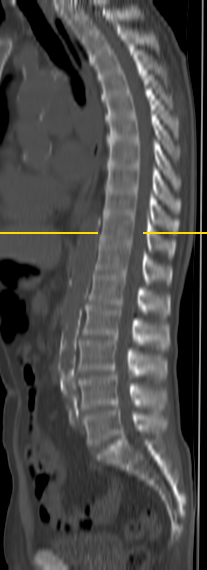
The yellow line on this side view shows where the following axial slice lies.
Level: T11.
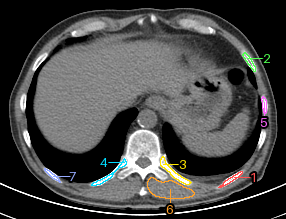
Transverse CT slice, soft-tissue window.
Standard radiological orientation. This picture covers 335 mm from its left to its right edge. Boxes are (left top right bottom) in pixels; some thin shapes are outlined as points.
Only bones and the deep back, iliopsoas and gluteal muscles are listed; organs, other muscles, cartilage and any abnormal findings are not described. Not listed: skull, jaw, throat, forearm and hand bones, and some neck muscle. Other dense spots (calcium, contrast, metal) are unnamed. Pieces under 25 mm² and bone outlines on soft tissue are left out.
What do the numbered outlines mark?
1: left 10th rib
2: left 7th rib
3: left 11th rib
4: right 11th rib
5: left 8th rib
6: left deep back muscles
7: right 10th rib
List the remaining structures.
Part of T10: (140 189 145 194)
T11 vertebra: (118 130 166 179)
Left 9th rib: (258 131 265 147)
Right 7th rib: (33 53 46 70)
Right 8th rib: (21 94 25 110)
Right 9th rib: (24 130 30 146)
Right deep back muscles: (97 176 138 196)